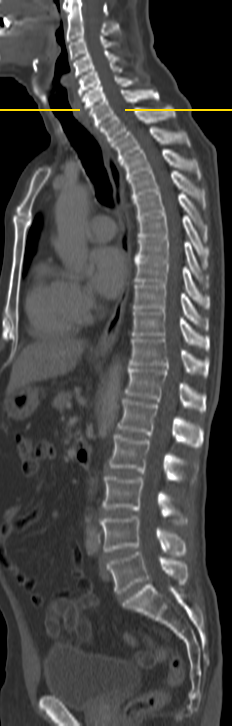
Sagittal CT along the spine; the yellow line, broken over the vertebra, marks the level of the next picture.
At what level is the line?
The line crosses the C7 vertebral body.
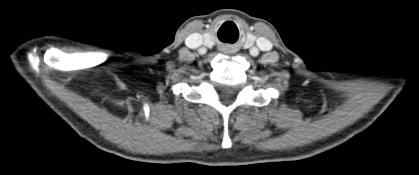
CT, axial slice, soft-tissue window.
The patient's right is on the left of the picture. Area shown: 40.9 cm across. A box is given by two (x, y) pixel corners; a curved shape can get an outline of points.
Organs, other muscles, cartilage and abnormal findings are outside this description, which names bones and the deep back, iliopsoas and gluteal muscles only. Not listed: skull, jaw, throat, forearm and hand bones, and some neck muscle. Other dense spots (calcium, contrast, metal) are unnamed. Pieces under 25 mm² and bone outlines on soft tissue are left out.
Structures:
Part of C6: (215, 55)-(226, 59)
C7: (210, 58)-(248, 83)
Part of T1: outline (203, 83) (212, 87) (217, 102) (224, 107) (236, 103) (238, 94) (247, 86) (253, 90) (265, 90) (269, 100) (260, 106) (246, 100) (230, 109) (226, 117) (226, 136) (231, 145) (223, 146) (224, 117) (221, 110) (211, 103) (192, 102) (183, 96) (189, 87) (199, 87)
Left rib 1: (267, 89)-(277, 96)
Right rib 1: (173, 83)-(188, 93)
Right clavicle: (45, 49)-(105, 69)
Right scapula: (30, 55)-(37, 67)
Left paraspinal muscles: (232, 107)-(265, 139)
Right paraspinal muscles: (186, 106)-(217, 137)